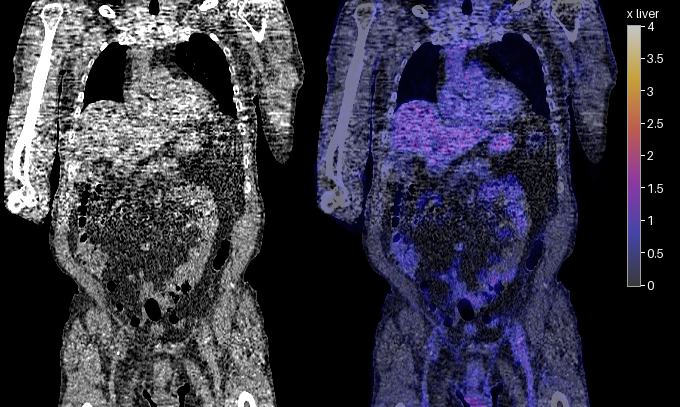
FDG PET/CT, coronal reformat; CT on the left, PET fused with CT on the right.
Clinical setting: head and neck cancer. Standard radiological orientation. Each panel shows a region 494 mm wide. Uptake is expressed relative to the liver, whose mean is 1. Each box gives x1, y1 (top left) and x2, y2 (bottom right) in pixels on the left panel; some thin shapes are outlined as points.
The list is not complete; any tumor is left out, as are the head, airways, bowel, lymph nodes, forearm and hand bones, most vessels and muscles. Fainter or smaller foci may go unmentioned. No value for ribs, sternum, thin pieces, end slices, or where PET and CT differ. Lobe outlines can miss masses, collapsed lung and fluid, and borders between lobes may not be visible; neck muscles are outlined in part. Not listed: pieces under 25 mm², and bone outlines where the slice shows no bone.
The plane lies in the front part of the trunk.
[{"structure": "bladder", "location": "x1=151 y1=326 x2=162 y2=334"}, {"structure": "gallbladder", "location": "x1=75 y1=155 x2=96 y2=178", "uptake": "about 0.4 x liver"}, {"structure": "liver", "location": "x1=76 y1=102 x2=179 y2=163", "uptake": "here 1.0 times the whole liver's mean"}, {"structure": "middle lobe of the right lung", "location": "x1=83 y1=82 x2=122 y2=107", "uptake": "about 0.2 x liver"}, {"structure": "upper lobe of the left lung", "location": "x1=173 y1=35 x2=234 y2=118", "uptake": "about 0.2 x liver"}, {"structure": "upper lobe of the right lung", "location": "x1=87 y1=44 x2=125 y2=81", "uptake": "about 0.2 x liver"}, {"structure": "pancreas", "location": "x1=138 y1=161 x2=177 y2=185", "uptake": "about 0.6 x liver"}, {"structure": "stomach with its contents", "location": "x1=172 y1=135 x2=198 y2=157 and x1=112 y1=163 x2=132 y2=176", "uptake": "about 0.9 x liver"}, {"structure": "left lobe of the thyroid", "location": "x1=152 y1=9 x2=165 y2=24"}, {"structure": "right lobe of the thyroid", "location": "x1=140 y1=6 x2=151 y2=24"}, {"structure": "heart muscle", "location": "x1=164 y1=78 x2=209 y2=123", "uptake": "about 0.6 x liver"}, {"structure": "right atrium", "location": "x1=124 y1=83 x2=154 y2=121", "uptake": "about 0.8 x liver"}, {"structure": "left ventricle", "location": "x1=176 y1=83 x2=204 y2=116", "uptake": "about 0.8 x liver"}, {"structure": "right ventricle", "location": "outline 167,78 171,78 173,81 165,89 163,99 171,115 183,123 175,126 164,126 143,122 150,108 155,104 155,101 152,100 163,96 164,91 157,81 163,81", "uptake": "about 0.8 x liver"}, {"structure": "aorta", "location": "x1=133 y1=54 x2=151 y2=93", "uptake": "about 0.9 x liver"}, {"structure": "left external iliac or femoral artery", "location": "x1=201 y1=319 x2=213 y2=350"}, {"structure": "right external iliac or femoral artery", "location": "x1=115 y1=326 x2=123 y2=353"}, {"structure": "left femoral vein", "location": "x1=197 y1=331 x2=207 y2=352", "uptake": "about 0.8 x liver"}, {"structure": "right femoral vein", "location": "x1=121 y1=340 x2=128 y2=352"}, {"structure": "pulmonary artery", "location": "x1=152 y1=66 x2=169 y2=80", "uptake": "about 0.9 x liver"}, {"structure": "left iliopsoas muscle", "location": "x1=213 y1=291 x2=232 y2=347", "uptake": "about 0.3 x liver"}, {"structure": "right iliopsoas muscle", "location": "x1=96 y1=315 x2=112 y2=342"}, {"structure": "left clavicle", "location": "x1=200 y1=0 x2=216 y2=11 and x1=163 y1=23 x2=171 y2=36", "uptake": "about 0.3 x liver"}, {"structure": "right clavicle", "location": "x1=99 y1=6 x2=114 y2=18 and x1=137 y1=25 x2=144 y2=34", "uptake": "about 0.3 x liver"}, {"structure": "left femur", "location": "x1=237 y1=391 x2=255 y2=406", "uptake": "about 0.2 x liver"}, {"structure": "right femur", "location": "x1=82 y1=401 x2=91 y2=406"}, {"structure": "left humerus", "location": "x1=238 y1=0 x2=270 y2=43", "uptake": "about 0.2 x liver"}, {"structure": "right humerus", "location": "outline 49,3 60,4 62,11 51,40 47,74 37,108 29,148 27,175 34,197 32,200 24,201 21,200 17,192 22,183 12,172 13,151 24,123 34,72 43,46 44,23 41,19 41,12 43,7", "uptake": "about 0.3 x liver"}, {"structure": "left scapula", "location": "x1=228 y1=0 x2=235 y2=8"}, {"structure": "right ribs", "location": "x1=119 y1=34 x2=126 y2=43 and x1=101 y1=42 x2=106 y2=50 and x1=88 y1=60 x2=93 y2=66 and x1=82 y1=75 x2=86 y2=82 and x1=78 y1=92 x2=82 y2=100 and x1=74 y1=107 x2=79 y2=116 and x1=69 y1=132 x2=73 y2=141 and x1=68 y1=165 x2=73 y2=176"}, {"structure": "left ribs", "location": "x1=182 y1=29 x2=193 y2=41 and x1=210 y1=34 x2=217 y2=40 and x1=223 y1=48 x2=229 y2=53 and x1=229 y1=66 x2=233 y2=74 and x1=233 y1=86 x2=237 y2=94 and x1=235 y1=101 x2=241 y2=110 and x1=238 y1=123 x2=243 y2=134 and x1=244 y1=155 x2=246 y2=166 and x1=246 y1=183 x2=249 y2=192"}]